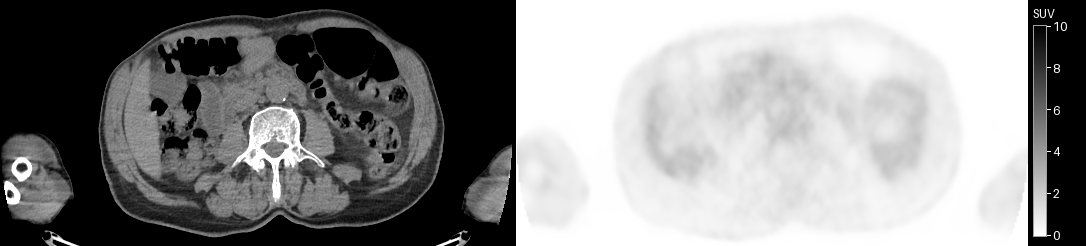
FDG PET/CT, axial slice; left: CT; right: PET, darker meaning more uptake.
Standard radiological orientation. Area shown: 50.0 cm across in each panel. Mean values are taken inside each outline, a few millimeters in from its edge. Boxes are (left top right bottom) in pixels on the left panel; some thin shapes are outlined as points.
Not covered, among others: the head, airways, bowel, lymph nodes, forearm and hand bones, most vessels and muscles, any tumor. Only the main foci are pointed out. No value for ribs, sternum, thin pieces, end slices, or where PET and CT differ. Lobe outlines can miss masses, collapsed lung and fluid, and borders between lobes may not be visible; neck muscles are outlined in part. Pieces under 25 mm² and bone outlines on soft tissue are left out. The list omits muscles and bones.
The slice passes through the abdomen.
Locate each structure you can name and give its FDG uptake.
[{"structure": "gallbladder", "location": "(149 66 185 103)", "uptake": "SUVmean 1.0"}, {"structure": "liver", "location": "(124 61 160 177)", "uptake": "SUVmean 1.9"}, {"structure": "aorta", "location": "(266 80 288 102)", "uptake": "SUVmean 2.0"}, {"structure": "inferior vena cava", "location": "(238 97 256 108)"}]